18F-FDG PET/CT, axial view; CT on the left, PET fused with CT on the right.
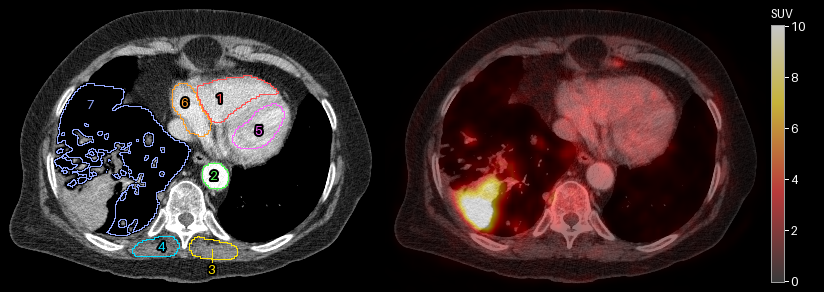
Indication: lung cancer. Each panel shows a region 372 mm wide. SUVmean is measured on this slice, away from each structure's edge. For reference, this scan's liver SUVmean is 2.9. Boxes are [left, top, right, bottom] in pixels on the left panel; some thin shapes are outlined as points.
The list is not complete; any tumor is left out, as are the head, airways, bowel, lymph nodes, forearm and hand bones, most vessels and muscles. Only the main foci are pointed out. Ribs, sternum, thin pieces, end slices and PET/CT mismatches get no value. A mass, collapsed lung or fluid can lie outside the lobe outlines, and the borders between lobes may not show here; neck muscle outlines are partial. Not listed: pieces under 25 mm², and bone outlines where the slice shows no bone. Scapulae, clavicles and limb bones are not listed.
Chest.
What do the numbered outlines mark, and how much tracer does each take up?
1: right ventricle, SUVmean 2.4, below the liver
2: aorta, SUVmean 2.1, below the liver
3: left deep back muscles, SUVmean 1.0
4: right deep back muscles, SUVmean 1.0
5: left ventricle, SUVmean 2.2, below the liver
6: right atrium, SUVmean 2.4, below the liver
7: right lower lobe, SUVmean 0.9, well below the liver
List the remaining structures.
Left lower lobe: [218, 95, 330, 241]; SUVmean 0.5, well below the liver
Right middle lobe: [89, 57, 134, 87]; SUVmean 0.7, well below the liver
Myocardium: [220, 94, 293, 162]; SUVmean 2.0, below the liver
Inferior vena cava: [168, 119, 191, 141]
Vertebrae (parts of two levels): [166, 182, 207, 230] and [172, 229, 197, 247]; SUVmean 3.2
Right ribs: [57, 86, 73, 114] and [48, 154, 56, 195] and [147, 210, 165, 235] and [86, 234, 122, 250]
Left ribs: [322, 100, 336, 128] and [323, 163, 334, 201] and [205, 212, 230, 239] and [251, 234, 291, 250]
An area of increased uptake lies in the chest, right of the midline, next to the right lower lobe, covering [69, 172, 121, 233]; peak above SUV 10, the top of the scale. A focus of increased uptake lies in the chest, right of the midline, next to the spine and the right lower lobe, at [164, 191, 170, 204]; peak SUV 4.7 in this picture. A focus of increased uptake lies in the chest, right of the midline, next to the right lower lobe, at [122, 165, 131, 180]; peak SUV 4.2 in this picture. At the edge of a vertebra, degenerative change or muscle can take up FDG; infection, inflammation or a tumor can look the same.